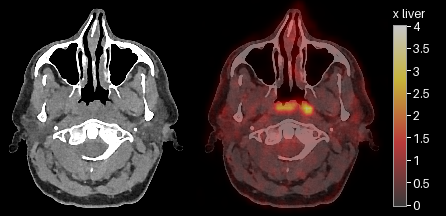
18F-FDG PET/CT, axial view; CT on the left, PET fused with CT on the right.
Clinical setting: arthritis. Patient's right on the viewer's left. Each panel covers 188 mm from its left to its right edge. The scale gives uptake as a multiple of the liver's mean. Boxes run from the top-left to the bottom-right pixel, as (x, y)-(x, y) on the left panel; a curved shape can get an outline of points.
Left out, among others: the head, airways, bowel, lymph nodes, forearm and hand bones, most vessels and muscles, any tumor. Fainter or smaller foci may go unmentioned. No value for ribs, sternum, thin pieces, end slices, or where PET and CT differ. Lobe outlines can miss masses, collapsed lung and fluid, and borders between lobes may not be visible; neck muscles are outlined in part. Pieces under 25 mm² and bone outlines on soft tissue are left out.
Level of the upper cervical spine.
Outlined structures:
Cervical vertebrae (parts of two levels): (68, 119)-(133, 147) and (87, 126)-(96, 138) and (53, 131)-(63, 138) and (88, 165)-(93, 175); about 0.6 x liver
There is a focus of increased uptake at the level of the upper neck, near the midline, in front of the spine (up to 3.4 x liver), at (79, 101)-(117, 115).